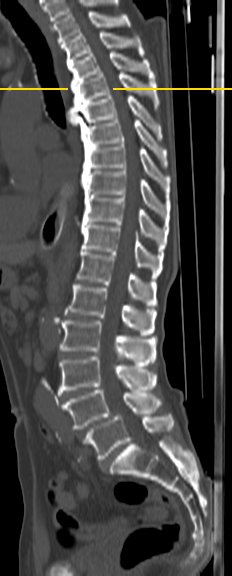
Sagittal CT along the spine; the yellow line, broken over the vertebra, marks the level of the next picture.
The slice is at T5.
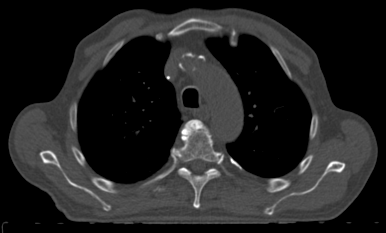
Axial CT, bone window.
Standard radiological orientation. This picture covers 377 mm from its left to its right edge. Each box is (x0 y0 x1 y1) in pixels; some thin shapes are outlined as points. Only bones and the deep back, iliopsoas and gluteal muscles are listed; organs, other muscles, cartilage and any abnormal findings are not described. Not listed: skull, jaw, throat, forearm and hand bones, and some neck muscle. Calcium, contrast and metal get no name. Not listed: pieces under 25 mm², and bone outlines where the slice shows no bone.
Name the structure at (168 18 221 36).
Sternum.
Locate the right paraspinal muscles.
At (158 181 192 203).
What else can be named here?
Right scapula: outline 44,150 50,150 56,155 61,168 72,182 91,190 110,208 106,210 93,195 69,183 56,165 45,163 40,156
Left ribs: (272 47 291 77) and (310 115 317 139) and (218 154 223 163) and (299 155 311 172) and (267 178 289 191)
Left scapula: outline 332,160 344,164 340,172 328,172 312,190 289,195 280,200 270,214 264,212 267,207 282,197 312,187
Right ribs: (102 41 123 65) and (70 104 75 129) and (73 147 84 165) and (151 152 178 182) and (93 178 115 192)
Left paraspinal muscles: (204 181 237 205)
T5: (178 120 217 162) and outline 179,169 192,175 204,175 215,169 220,172 220,176 213,177 201,187 198,206 195,206 193,205 195,189 188,179 179,176